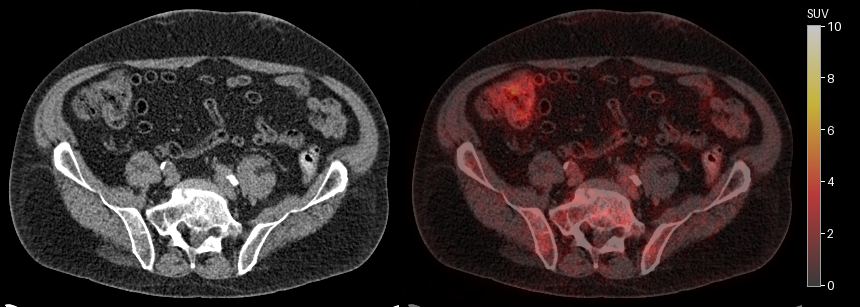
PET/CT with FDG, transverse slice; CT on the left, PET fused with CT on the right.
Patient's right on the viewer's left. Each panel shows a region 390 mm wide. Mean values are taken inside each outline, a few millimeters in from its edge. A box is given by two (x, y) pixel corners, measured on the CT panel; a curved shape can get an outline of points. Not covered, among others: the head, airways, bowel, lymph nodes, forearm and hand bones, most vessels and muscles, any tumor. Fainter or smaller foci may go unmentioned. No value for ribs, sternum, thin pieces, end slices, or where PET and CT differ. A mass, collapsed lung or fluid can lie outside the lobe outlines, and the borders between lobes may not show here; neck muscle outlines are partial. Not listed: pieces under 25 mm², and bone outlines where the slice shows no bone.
The slice passes through the pelvis.
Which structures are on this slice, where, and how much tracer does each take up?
Outlined structures:
Left iliac artery: (216, 164)-(237, 185)
Right iliac artery: (161, 161)-(173, 172)
Left iliac vein: (216, 176)-(237, 199)
Right iliac vein: (164, 170)-(177, 185)
Left deep back muscles: (199, 253)-(233, 277); SUVmean 0.7
Right deep back muscles: (158, 247)-(187, 274); SUVmean 0.9
Right gluteus maximus: (96, 244)-(132, 265); SUVmean 0.4
Left gluteus medius: outline (333, 196) (338, 196) (340, 202) (337, 211) (324, 225) (270, 256) (262, 256) (265, 243) (281, 224); SUVmean 0.8
Right gluteus medius: outline (56, 176) (63, 176) (77, 189) (92, 196) (120, 221) (129, 238) (126, 245) (119, 245) (74, 219) (59, 194); SUVmean 0.8
Left psoas: (238, 156)-(273, 197); SUVmean 0.6
Left iliacus: outline (322, 172) (320, 186) (310, 199) (275, 217) (258, 220) (259, 212) (285, 196) (303, 192); SUVmean 0.8
Right psoas: (127, 153)-(158, 188); SUVmean 0.9
Right iliacus: outline (87, 173) (107, 186) (132, 190) (140, 195) (140, 202) (132, 205) (114, 202) (91, 183); SUVmean 0.8
Left ilium: outline (335, 160) (346, 169) (344, 188) (301, 211) (290, 212) (267, 233) (255, 263) (239, 274) (239, 253) (251, 230) (259, 223) (278, 220) (291, 209) (314, 198); SUVmean 1.3
Right ilium: outline (64, 140) (69, 143) (85, 180) (111, 203) (133, 207) (140, 213) (152, 241) (152, 268) (144, 268) (134, 254) (121, 216) (105, 205) (100, 195) (57, 168) (54, 149); SUVmean 1.8
Sacrum: (145, 187)-(242, 254); SUVmean 1.8